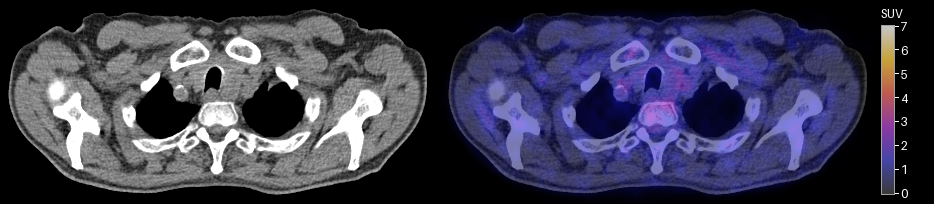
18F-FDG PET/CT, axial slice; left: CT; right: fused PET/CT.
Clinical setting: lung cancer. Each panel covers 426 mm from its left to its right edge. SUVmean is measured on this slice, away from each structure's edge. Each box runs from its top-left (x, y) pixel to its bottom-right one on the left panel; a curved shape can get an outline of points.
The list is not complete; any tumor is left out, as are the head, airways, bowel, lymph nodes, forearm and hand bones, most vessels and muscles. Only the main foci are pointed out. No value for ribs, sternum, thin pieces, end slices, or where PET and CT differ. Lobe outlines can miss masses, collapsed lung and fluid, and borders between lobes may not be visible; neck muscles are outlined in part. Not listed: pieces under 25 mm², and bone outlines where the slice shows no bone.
Lower neck and top of the chest.
Structures:
Left upper lobe: (244, 83) to (303, 134); SUVmean 0.5
Right upper lobe: (137, 82) to (196, 137); SUVmean 0.7
Left thyroid lobe: (215, 59) to (238, 89); SUVmean 1.7
Right thyroid lobe: (190, 61) to (214, 90); SUVmean 1.6
Left deep back muscles: (224, 146) to (253, 170); SUVmean 1.0
Right deep back muscles: (177, 145) to (210, 170); SUVmean 0.9
Left clavicle: (226, 38) to (260, 63); SUVmean 1.0
Right clavicle: (170, 41) to (208, 69); SUVmean 1.5
Right humerus: (49, 82) to (65, 101)
Left scapula: outline (364, 90) (377, 93) (382, 108) (362, 122) (363, 139) (357, 167) (350, 169) (351, 150) (347, 138) (334, 135) (322, 140); SUVmean 1.3
Right scapula: (52, 91) to (98, 169); SUVmean 1.2
Vertebrae (parts of two levels): (199, 102) to (236, 125) and (196, 128) to (207, 136) and (227, 129) to (238, 136) and outline (201, 137) (207, 137) (214, 143) (223, 142) (227, 137) (236, 137) (224, 146) (220, 159) (221, 170) (218, 173) (211, 170) (214, 162) (213, 152) (210, 145) and (181, 137) to (198, 151) and (236, 138) to (252, 151); SUVmean 1.9
Right ribs: (141, 74) to (158, 91) and (124, 108) to (135, 127) and outline (194, 123) (197, 123) (196, 129) (173, 147) (147, 151) (134, 144) (134, 140) (144, 138) (152, 140) (172, 137)
Left ribs: (276, 68) to (297, 88) and (305, 100) to (318, 121) and (239, 130) to (309, 151)